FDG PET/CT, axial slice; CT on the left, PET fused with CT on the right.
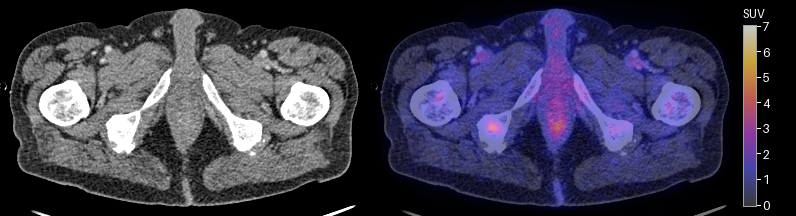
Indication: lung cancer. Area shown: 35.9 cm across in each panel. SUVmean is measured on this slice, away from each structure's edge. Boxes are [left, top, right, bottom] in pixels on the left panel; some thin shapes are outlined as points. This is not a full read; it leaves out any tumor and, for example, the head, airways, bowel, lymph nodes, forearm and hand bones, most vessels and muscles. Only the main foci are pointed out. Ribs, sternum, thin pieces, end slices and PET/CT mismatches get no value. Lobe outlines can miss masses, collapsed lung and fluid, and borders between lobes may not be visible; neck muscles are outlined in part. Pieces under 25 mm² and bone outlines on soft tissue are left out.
Pelvis.
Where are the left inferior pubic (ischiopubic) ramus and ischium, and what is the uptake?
Outline 203,74 210,78 217,96 232,115 261,124 261,137 251,147 253,154 238,150 232,143 231,131 218,116 203,88; SUVmean 1.6.
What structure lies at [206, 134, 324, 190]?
Left gluteus maximus, SUVmean 0.7.
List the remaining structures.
Right femur: [39, 80, 89, 126]; SUVmean 1.4
Left iliopsoas: [277, 75, 293, 88]
Right gluteus maximus: [38, 132, 167, 186]; SUVmean 0.7
Left femur: [281, 82, 329, 125]; SUVmean 1.5
Right inferior pubic (ischiopubic) ramus and ischium: outline 169,69 170,79 164,94 153,105 141,110 133,135 133,148 128,153 114,150 115,144 109,139 106,123 114,115 141,109; SUVmean 1.9
Right iliopsoas: [72, 67, 93, 86]; SUVmean 1.4